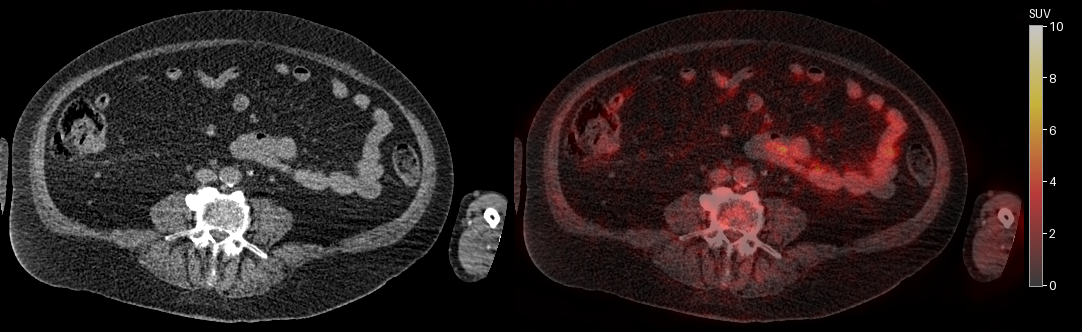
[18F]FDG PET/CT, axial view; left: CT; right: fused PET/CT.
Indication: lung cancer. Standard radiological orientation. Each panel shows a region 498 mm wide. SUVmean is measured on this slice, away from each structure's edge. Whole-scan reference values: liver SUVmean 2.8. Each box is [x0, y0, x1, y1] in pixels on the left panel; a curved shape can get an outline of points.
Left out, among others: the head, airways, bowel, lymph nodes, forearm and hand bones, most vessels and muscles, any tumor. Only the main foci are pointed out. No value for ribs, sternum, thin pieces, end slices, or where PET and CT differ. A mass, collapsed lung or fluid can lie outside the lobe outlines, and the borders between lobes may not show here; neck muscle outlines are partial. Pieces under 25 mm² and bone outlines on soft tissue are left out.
Abdomen.
Anatomy and uptake:
Aorta: [219, 167, 240, 185]; SUVmean 2.0, below the liver
Inferior vena cava: [195, 169, 215, 183]
Left deep back muscles: [219, 255, 281, 297]; SUVmean 1.1
Right deep back muscles: [142, 243, 208, 288]; SUVmean 0.9
Left psoas: [253, 199, 289, 243]; SUVmean 1.1
Right psoas: [153, 193, 189, 231]; SUVmean 1.1
Vertebrae (parts of two levels): outline 209,189 214,189 219,195 234,193 241,197 243,205 248,207 248,222 241,237 266,257 245,246 238,254 233,254 226,242 219,243 213,255 215,244 208,237 197,245 188,235 167,238 173,233 195,228 198,223 196,209 and [224, 246, 229, 252]; SUVmean 2.2